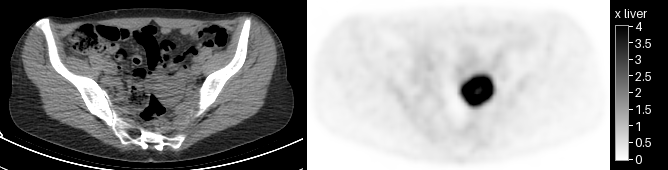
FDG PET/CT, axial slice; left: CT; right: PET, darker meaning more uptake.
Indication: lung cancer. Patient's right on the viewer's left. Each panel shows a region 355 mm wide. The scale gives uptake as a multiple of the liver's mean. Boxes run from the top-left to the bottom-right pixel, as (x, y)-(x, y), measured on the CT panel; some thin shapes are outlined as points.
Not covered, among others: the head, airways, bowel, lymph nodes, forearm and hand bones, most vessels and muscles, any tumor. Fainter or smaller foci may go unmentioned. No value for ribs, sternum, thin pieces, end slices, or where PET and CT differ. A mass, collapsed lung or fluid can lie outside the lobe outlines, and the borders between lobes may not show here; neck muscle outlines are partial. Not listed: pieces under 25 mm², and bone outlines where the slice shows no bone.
Pelvic level.
| Structure | Location | Uptake |
|---|---|---|
| right iliac artery | (105, 57)-(110, 63) | - |
| left iliac vein | (191, 64)-(200, 74) | - |
| right iliac vein | (104, 63)-(112, 72) | - |
| left gluteus maximus | outline (258, 91) (263, 92) (263, 99) (251, 114) (196, 142) (187, 141) (190, 133) (218, 109) | mean uptake 0.2 times the liver's |
| right gluteus maximus | outline (42, 93) (78, 109) (106, 126) (119, 144) (109, 144) (54, 116) (44, 107) | mean uptake 0.3 times the liver's |
| left gluteus medius | outline (262, 33) (270, 38) (274, 50) (269, 76) (259, 87) (222, 100) (228, 87) (257, 62) | mean uptake 0.3 times the liver's |
| right gluteus medius | outline (26, 53) (75, 91) (83, 105) (37, 87) (25, 71) (23, 60) | mean uptake 0.3 times the liver's |
| left gluteus minimus | outline (254, 26) (261, 32) (256, 58) (250, 68) (233, 78) (246, 58) (248, 34) | mean uptake 0.2 times the liver's |
| right gluteus minimus | outline (38, 34) (42, 36) (48, 61) (65, 80) (51, 73) (40, 62) | - |
| left iliopsoas | (196, 25)-(241, 73) | mean uptake 0.3 times the liver's |
| right iliopsoas | (58, 49)-(104, 78) | mean uptake 0.4 times the liver's |
| left ilium | outline (248, 19) (249, 30) (242, 65) (224, 82) (214, 100) (200, 112) (203, 84) (209, 75) (233, 60) | mean uptake 0.5 times the liver's |
| right ilium | outline (43, 19) (48, 20) (60, 61) (73, 73) (92, 80) (102, 92) (111, 112) (111, 124) (91, 112) (78, 88) (52, 65) (46, 37) (35, 25) | mean uptake 0.7 times the liver's |
| sacrum | outline (113, 112) (128, 125) (125, 132) (133, 140) (139, 138) (142, 131) (170, 139) (181, 135) (183, 139) (176, 148) (164, 144) (161, 149) (157, 149) (153, 142) (148, 142) (145, 148) (138, 143) (122, 143) (112, 128) | - |
Further areas of uptake in the abdomen or pelvis: (153, 74)-(187, 107); peak over 4 x liver, where the scale ends.